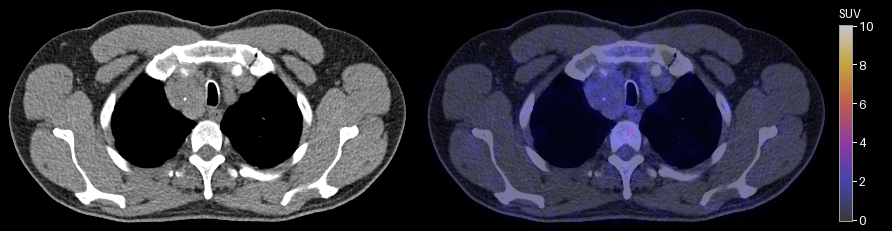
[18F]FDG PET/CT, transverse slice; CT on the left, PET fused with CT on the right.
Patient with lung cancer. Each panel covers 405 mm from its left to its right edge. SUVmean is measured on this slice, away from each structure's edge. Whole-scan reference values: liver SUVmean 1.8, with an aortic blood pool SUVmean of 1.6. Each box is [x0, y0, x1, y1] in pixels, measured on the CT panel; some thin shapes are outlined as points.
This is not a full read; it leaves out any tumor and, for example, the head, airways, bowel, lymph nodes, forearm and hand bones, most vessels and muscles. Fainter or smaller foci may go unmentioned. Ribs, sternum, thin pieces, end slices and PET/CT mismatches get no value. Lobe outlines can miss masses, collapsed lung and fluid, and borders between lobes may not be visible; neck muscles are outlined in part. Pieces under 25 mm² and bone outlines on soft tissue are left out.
The slice passes through the chest.
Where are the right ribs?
At [146, 63, 171, 79] and [101, 94, 114, 128] and [107, 148, 128, 170].
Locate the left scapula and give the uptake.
Outline 350,126 355,126 357,133 343,143 340,155 326,177 327,183 337,190 322,197 316,188 303,188 283,203 288,191 311,184 323,174 337,155 340,130; SUVmean 0.8.
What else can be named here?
Right scapula: outline 56,128 71,131 79,167 98,190 121,195 123,206 106,198 95,198 87,203 79,199 76,193 86,188 86,182 73,161 69,144 54,134; SUVmean 0.8
Sternum: [180, 41, 238, 64]
Left ribs: [251, 58, 274, 76] and [297, 94, 311, 123] and [292, 144, 305, 164] and [240, 166, 271, 179]
Left upper lobe: [221, 75, 300, 167]; SUVmean 0.5, well below the liver
Right deep back muscles: [171, 166, 202, 193]; SUVmean 0.7
Vertebrae (parts of two levels): [192, 121, 220, 151] and outline 192,155 197,155 204,161 210,161 217,155 223,157 222,162 210,175 210,197 204,196 206,188 203,174 189,159 and [229, 169, 236, 174]; SUVmean 2.0
Left deep back muscles: [214, 168, 240, 193]; SUVmean 0.7
Right upper lobe: [112, 75, 194, 167]; SUVmean 0.5, well below the liver
Right thyroid lobe: [196, 85, 205, 97]
Right clavicle: [179, 67, 188, 75]
Left clavicle: [231, 64, 242, 75]